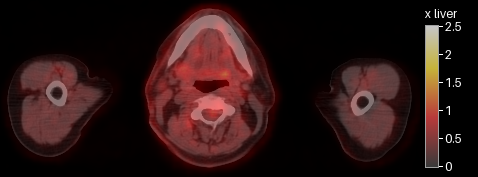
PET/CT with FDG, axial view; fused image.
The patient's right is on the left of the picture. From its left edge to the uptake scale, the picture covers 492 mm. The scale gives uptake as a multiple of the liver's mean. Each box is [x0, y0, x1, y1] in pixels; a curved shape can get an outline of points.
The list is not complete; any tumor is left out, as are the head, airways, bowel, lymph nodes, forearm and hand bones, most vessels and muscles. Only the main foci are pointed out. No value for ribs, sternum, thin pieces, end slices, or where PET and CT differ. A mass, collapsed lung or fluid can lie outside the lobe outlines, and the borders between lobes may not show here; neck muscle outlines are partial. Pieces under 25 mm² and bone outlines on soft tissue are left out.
Level of the upper cervical spine.
Left humerus, [352, 90, 373, 114], mean uptake 0.2 times the liver's. The right humerus is at [46, 80, 66, 105], mean uptake 0.2 times the liver's. Cervical vertebra: [191, 96, 234, 128].